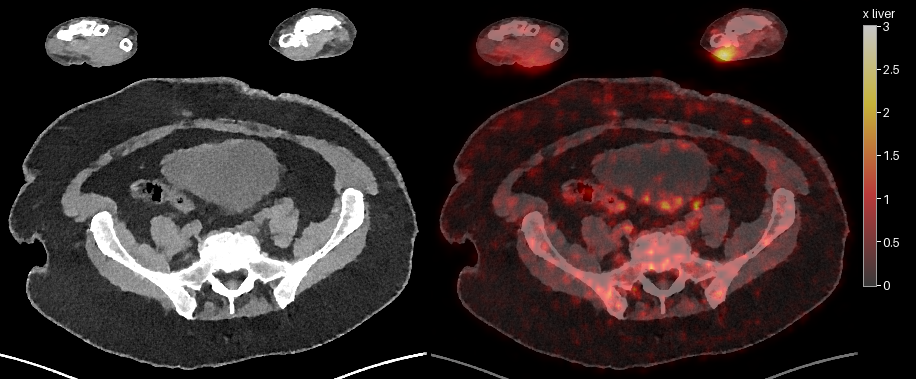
FDG PET/CT, transverse slice; left: CT; right: fused PET/CT.
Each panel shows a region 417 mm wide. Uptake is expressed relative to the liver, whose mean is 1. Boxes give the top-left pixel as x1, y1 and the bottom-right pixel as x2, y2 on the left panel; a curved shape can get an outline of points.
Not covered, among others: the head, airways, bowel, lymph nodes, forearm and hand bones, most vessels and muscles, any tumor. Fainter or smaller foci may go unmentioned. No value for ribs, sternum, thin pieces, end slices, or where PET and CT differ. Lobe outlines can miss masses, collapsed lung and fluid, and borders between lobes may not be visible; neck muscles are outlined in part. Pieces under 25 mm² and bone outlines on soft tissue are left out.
Pelvic level.
| Structure | Location | Uptake |
|---|---|---|
| bladder | x1=165 y1=139 x2=276 y2=208 | up to 1.8 x liver |
| left iliac artery | x1=254 y1=209 x2=269 y2=223 | - |
| right iliac artery | x1=182 y1=224 x2=190 y2=232 | - |
| left iliac vein | x1=241 y1=221 x2=258 y2=234 | - |
| right iliac vein | x1=185 y1=227 x2=198 y2=235 | - |
| left paraspinal muscles | x1=238 y1=290 x2=272 y2=315 | about 0.4 x liver |
| right paraspinal muscles | x1=198 y1=295 x2=226 y2=318 | about 0.4 x liver |
| left gluteus medius | outline 364,224 366,231 360,252 314,286 301,291 307,273 | about 0.3 x liver |
| right gluteus medius | outline 90,250 163,290 169,303 164,305 155,298 113,283 97,271 | about 0.4 x liver |
| left iliacus muscle | outline 336,198 340,199 341,209 334,232 314,251 299,257 295,254 296,245 305,230 330,212 | about 0.2 x liver |
| left psoas muscle | x1=267 y1=201 x2=297 y2=243 | about 0.3 x liver |
| right iliopsoas muscle | x1=116 y1=218 x2=184 y2=269 | about 0.3 x liver |
| left iliac bone | outline 346,186 362,192 362,222 311,264 297,284 293,300 280,308 274,297 275,287 295,263 310,257 328,242 340,219 341,192 | about 0.6 x liver |
| right iliac bone | outline 103,209 112,214 116,237 137,263 154,272 167,274 193,298 196,306 191,319 180,316 158,285 102,251 91,223 93,215 | about 0.7 x liver |
| sacrum | x1=171 y1=240 x2=291 y2=309 | about 0.7 x liver |
| vertebra | x1=225 y1=234 x2=248 y2=237 | - |
A focus of increased uptake lies in or next to an arm or hand, at x1=287 y1=50 x2=299 y2=60; up to 2.7 x liver.